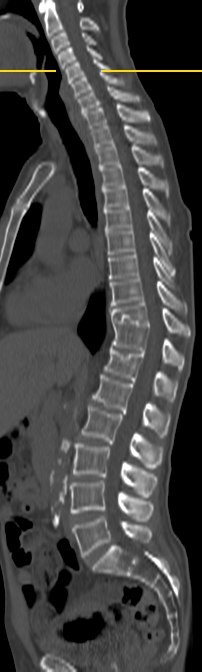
Sagittal CT along the spine; the yellow line, broken over the vertebra, marks the level of the next picture.
The line runs through the body of C5.
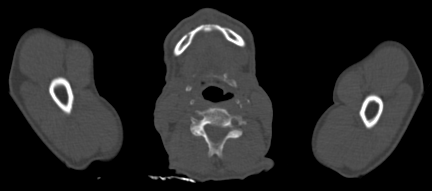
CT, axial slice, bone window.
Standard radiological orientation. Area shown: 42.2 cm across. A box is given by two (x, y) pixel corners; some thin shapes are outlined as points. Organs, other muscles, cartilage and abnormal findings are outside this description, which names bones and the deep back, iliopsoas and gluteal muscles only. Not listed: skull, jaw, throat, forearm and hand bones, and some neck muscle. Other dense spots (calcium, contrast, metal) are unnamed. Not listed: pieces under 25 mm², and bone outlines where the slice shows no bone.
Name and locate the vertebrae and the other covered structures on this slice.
C5 vertebra: outline (208, 108) (223, 108) (231, 116) (241, 116) (241, 120) (246, 122) (239, 124) (233, 117) (230, 126) (203, 125) (215, 148) (230, 131) (241, 131) (238, 137) (228, 137) (224, 141) (221, 157) (208, 155) (204, 136) (195, 135) (190, 129) (191, 118) (198, 121) (204, 118) (196, 110). The left humerus is at (359, 93)-(382, 129). Right humerus at (49, 76)-(73, 114). Left deep back muscles (part): (225, 148)-(237, 160).